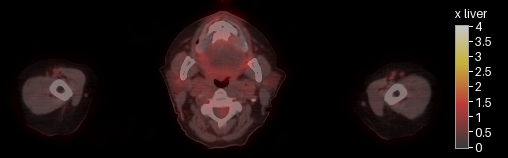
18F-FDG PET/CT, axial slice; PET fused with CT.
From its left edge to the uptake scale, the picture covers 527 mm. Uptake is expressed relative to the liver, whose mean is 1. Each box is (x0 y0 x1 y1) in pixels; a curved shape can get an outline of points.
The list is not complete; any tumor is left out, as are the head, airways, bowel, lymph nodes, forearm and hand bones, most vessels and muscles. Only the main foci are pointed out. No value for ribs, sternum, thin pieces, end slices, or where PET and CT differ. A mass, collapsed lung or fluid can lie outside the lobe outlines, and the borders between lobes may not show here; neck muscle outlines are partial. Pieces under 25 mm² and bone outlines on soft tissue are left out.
Level of the upper cervical spine.
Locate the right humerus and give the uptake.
At (50 79 70 99); mean uptake 0.2 times the liver's.
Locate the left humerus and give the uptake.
At (385 83 407 103); mean uptake 0.2 times the liver's.
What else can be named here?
Cervical vertebrae (parts of two levels): (215 89 224 97) and (201 98 240 129)